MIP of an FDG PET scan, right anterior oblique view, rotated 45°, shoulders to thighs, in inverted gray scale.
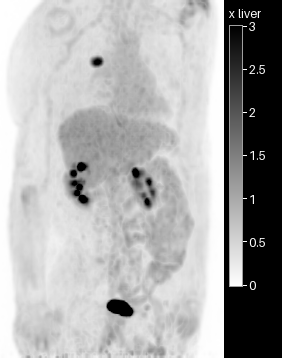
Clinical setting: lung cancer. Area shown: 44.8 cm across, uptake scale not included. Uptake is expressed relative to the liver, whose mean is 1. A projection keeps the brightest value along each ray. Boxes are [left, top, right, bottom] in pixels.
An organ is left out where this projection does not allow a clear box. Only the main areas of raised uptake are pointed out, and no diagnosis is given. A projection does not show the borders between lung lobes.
Visible uptake, head to foot:
Heart: [105, 77, 176, 125]; peak uptake 1.1 times the liver's mean
Liver: [55, 105, 167, 198]; projected value about 1.1 x the liver's mean
Right kidney: [61, 157, 96, 210]; peak over 3 x liver, where the scale ends
Left kidney: [122, 167, 160, 215]; peak over 3 x liver, where the scale ends
Urinary bladder: [104, 297, 138, 318]; peak over 3 x liver, where the scale ends
A focus of increased uptake lies in the right lung field, in or next to the right upper lobe, at [91, 58, 102, 67]; peak over 3 x liver, where the scale ends.